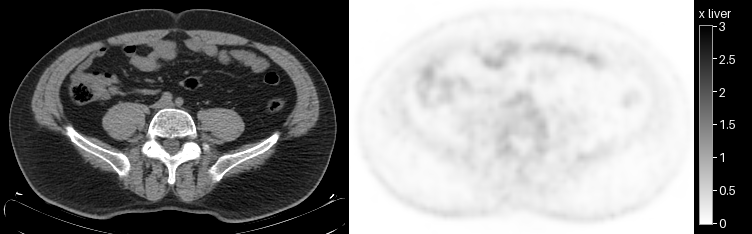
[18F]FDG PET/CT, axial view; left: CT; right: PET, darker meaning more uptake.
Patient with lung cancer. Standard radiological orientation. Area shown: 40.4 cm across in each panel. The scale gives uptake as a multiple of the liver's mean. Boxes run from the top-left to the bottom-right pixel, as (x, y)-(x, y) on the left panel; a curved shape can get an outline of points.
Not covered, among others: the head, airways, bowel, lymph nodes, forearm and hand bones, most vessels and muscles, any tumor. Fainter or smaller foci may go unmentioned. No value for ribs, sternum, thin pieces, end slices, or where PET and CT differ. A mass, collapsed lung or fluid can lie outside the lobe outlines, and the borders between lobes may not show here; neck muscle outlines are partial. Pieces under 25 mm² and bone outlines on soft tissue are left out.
Lower abdomen, at the iliac crests.
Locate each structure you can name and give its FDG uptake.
| Structure | Location | Uptake |
|---|---|---|
| left common iliac artery | (175, 97)-(183, 105) | - |
| right common iliac artery | (161, 92)-(172, 101) | - |
| left common iliac vein | (163, 102)-(173, 107) | - |
| right common iliac vein | (152, 101)-(162, 108) | - |
| left deep back muscles | (178, 162)-(209, 199) | mean uptake 0.3 times the liver's |
| right deep back muscles | (128, 153)-(166, 197) | mean uptake 0.3 times the liver's |
| left gluteus medius | (232, 160)-(263, 174) | - |
| right gluteus medius | (77, 150)-(109, 171) | - |
| left psoas | (199, 109)-(240, 140) | mean uptake 0.3 times the liver's |
| right psoas | (104, 103)-(146, 138) | mean uptake 0.3 times the liver's |
| left ilium | outline (275, 134) (277, 139) (268, 149) (233, 166) (218, 180) (214, 178) (210, 169) (221, 157) (253, 148) | mean uptake 0.4 times the liver's |
| right ilium | outline (68, 128) (100, 148) (123, 155) (129, 164) (127, 172) (120, 175) (107, 161) (80, 147) (67, 133) | mean uptake 0.4 times the liver's |
| vertebrae (parts of two levels) | (149, 110)-(195, 137) and outline (152, 142) (170, 157) (181, 153) (185, 148) (196, 155) (175, 168) (174, 181) (170, 183) (166, 164) (158, 157) (147, 154) and (143, 142)-(152, 152) and (186, 143)-(199, 155) | mean uptake 0.5 times the liver's |